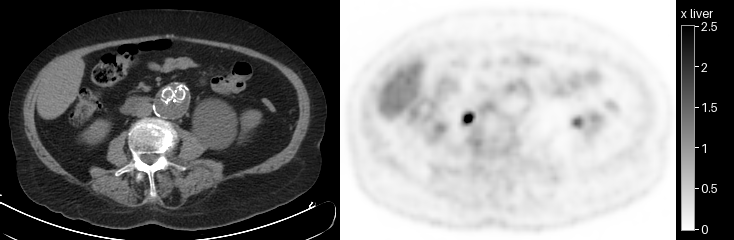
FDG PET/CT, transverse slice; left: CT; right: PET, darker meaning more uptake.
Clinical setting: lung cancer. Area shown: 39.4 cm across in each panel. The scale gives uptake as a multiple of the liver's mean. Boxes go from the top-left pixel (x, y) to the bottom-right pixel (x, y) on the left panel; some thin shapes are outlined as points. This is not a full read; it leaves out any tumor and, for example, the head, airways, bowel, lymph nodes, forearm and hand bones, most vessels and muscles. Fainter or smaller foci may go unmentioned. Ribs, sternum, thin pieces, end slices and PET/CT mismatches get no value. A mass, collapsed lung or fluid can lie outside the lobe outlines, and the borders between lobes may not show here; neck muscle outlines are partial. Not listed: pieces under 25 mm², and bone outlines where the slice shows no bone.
Abdomen.
Left kidney at (243, 110) to (261, 127). The right kidney is at (81, 120) to (107, 143). Liver, (37, 55) to (84, 119), here 1.0 times the whole liver's mean. Aorta (153, 83) to (188, 119): mean uptake 0.4 times the liver's. Inferior vena cava at (135, 103) to (151, 116). The left deep back muscles are at (157, 167) to (209, 203), mean uptake 0.3 times the liver's. The right deep back muscles are at (94, 176) to (147, 205), mean uptake 0.3 times the liver's. Left psoas, (178, 132) to (201, 160), mean uptake 0.2 times the liver's. Right psoas, (107, 134) to (125, 165), mean uptake 0.4 times the liver's. Vertebrae (parts of two levels) outline (138, 123) (156, 126) (170, 138) (170, 144) (163, 152) (143, 152) (138, 155) (139, 160) (148, 166) (158, 161) (164, 166) (153, 172) (154, 195) (151, 195) (150, 181) (145, 171) (135, 168) (115, 174) (133, 160) (129, 133) and (168, 131) to (173, 138) and (160, 158) to (167, 165) and (168, 162) to (183, 169): mean uptake 0.8 times the liver's.
Further areas of uptake in the abdomen or pelvis: (124, 114) to (132, 122); peak over 2.5 x liver, where the scale ends.